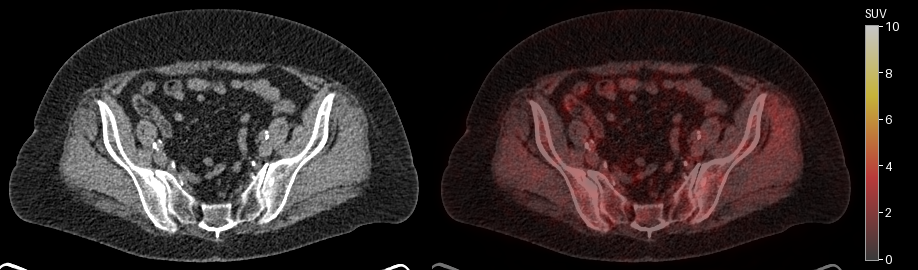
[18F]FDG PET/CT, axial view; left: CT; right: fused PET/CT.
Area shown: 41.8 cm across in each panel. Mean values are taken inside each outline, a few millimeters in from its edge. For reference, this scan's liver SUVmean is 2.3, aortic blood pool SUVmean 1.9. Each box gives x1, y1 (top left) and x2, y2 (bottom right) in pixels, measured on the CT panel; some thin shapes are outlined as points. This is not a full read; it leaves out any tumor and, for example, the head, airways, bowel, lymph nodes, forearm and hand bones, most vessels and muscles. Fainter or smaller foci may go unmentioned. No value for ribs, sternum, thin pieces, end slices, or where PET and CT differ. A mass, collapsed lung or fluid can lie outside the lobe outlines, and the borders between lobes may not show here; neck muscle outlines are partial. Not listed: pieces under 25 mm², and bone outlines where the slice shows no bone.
Pelvic level.
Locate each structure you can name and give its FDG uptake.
| Structure | Location | Uptake |
|---|---|---|
| left iliac artery | x1=259 y1=130 x2=269 y2=139 | - |
| right iliac artery | x1=153 y1=140 x2=161 y2=150 | - |
| left iliac vein | x1=259 y1=140 x2=272 y2=156 | - |
| right iliac vein | x1=154 y1=150 x2=166 y2=164 | - |
| left deep back muscles | x1=236 y1=227 x2=247 y2=233 | - |
| right deep back muscles | x1=185 y1=225 x2=209 y2=238 | - |
| left gluteus maximus | outline 344,188 354,191 354,195 337,206 273,227 302,203 | SUVmean 0.8 |
| right gluteus maximus | outline 84,196 109,200 117,207 135,214 150,229 142,229 123,216 96,209 82,199 | SUVmean 0.7 |
| left gluteus medius | x1=290 y1=110 x2=366 y2=202 | SUVmean 1.4 |
| right gluteus medius | x1=61 y1=117 x2=140 y2=210 | SUVmean 1.1 |
| left gluteus minimus | x1=324 y1=100 x2=349 y2=149 | SUVmean 1.6 |
| right gluteus minimus | x1=84 y1=108 x2=112 y2=162 | SUVmean 0.8 |
| left iliopsoas | x1=268 y1=90 x2=326 y2=156 | SUVmean 1.0 |
| right iliopsoas | x1=108 y1=100 x2=157 y2=165 | SUVmean 0.9 |
| left ilium | outline 331,93 334,93 334,98 327,116 326,141 300,166 280,212 269,221 261,222 267,212 261,190 268,165 295,156 304,149 310,141 322,103 | SUVmean 1.6 |
| right ilium | outline 97,100 106,103 112,113 118,138 127,156 136,165 154,173 157,171 157,179 166,193 167,216 175,229 161,229 151,221 133,177 111,156 104,141 104,125 | SUVmean 1.6 |
| sacrum | outline 261,170 264,170 260,185 263,209 255,218 221,230 217,238 213,230 199,226 204,219 202,205 230,203 230,215 237,216 244,206 242,193 and x1=158 y1=171 x2=195 y2=222 | SUVmean 1.4 |